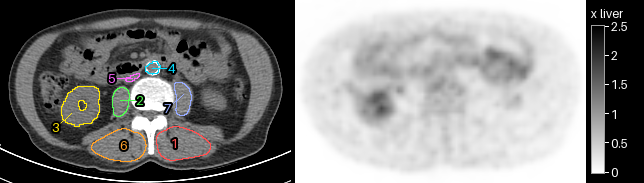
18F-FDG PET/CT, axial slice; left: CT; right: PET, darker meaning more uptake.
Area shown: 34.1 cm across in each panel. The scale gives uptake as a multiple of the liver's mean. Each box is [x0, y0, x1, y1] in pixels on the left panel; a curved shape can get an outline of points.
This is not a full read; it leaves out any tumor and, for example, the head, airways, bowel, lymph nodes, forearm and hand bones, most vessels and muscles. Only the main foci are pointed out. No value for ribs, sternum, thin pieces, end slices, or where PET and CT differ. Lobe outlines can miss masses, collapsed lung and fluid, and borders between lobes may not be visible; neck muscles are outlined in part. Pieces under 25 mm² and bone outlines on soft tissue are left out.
Abdomen.
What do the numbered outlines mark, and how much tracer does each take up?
1: left deep back muscles, mean uptake 0.3 times the liver's
2: right psoas, mean uptake 0.3 times the liver's
3: right kidney, mean uptake 1.1 times the liver's
4: aorta
5: inferior vena cava
6: right deep back muscles, mean uptake 0.3 times the liver's
7: left psoas, mean uptake 0.3 times the liver's
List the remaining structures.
Left kidney: [202, 88, 226, 109]
Vertebrae (parts of two levels): [131, 78, 172, 110] and [161, 117, 166, 125] and outline 141,118 149,122 160,119 163,123 163,126 157,128 153,133 152,153 148,151 149,143 146,131 136,128 137,122 and [132, 118, 139, 128]